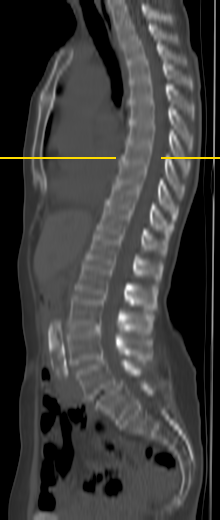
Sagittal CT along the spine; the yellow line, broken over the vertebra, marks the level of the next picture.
Level: T8.
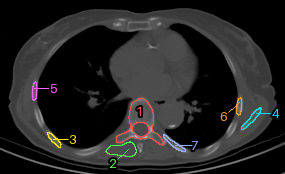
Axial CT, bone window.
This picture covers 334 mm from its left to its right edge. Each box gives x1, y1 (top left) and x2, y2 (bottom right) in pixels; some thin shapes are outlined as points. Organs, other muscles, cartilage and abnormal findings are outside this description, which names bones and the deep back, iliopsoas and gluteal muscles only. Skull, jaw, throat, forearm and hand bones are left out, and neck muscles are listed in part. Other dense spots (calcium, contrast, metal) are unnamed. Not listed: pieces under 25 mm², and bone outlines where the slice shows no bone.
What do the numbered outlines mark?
1: T8 vertebra
2: right deep back muscles
3: right 7th rib
4: left scapula
5: right 5th rib
6: left 5th rib
7: left 8th rib
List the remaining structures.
Part of T7: x1=137 y1=143 x2=141 y2=151
Left 4th rib: x1=225 y1=54 x2=235 y2=74
Left 6th rib: x1=226 y1=124 x2=235 y2=137
Left 7th rib: x1=201 y1=144 x2=218 y2=156
Right 4th rib: x1=47 y1=41 x2=64 y2=58
Right 6th rib: x1=35 y1=110 x2=44 y2=127
Right 8th rib: x1=78 y1=145 x2=102 y2=155
Sternum: x1=127 y1=20 x2=152 y2=30
Left deep back muscles: x1=144 y1=142 x2=173 y2=158